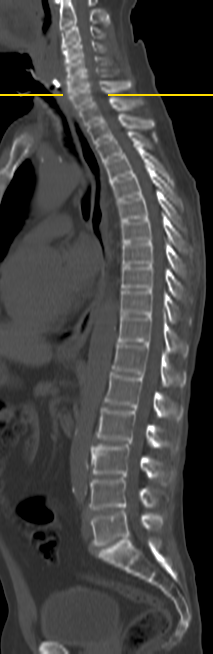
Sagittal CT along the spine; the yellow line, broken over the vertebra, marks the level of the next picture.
The line runs through the body of C7.
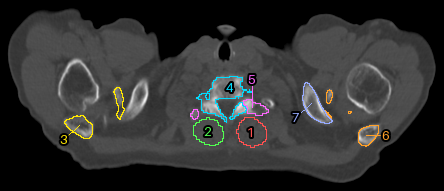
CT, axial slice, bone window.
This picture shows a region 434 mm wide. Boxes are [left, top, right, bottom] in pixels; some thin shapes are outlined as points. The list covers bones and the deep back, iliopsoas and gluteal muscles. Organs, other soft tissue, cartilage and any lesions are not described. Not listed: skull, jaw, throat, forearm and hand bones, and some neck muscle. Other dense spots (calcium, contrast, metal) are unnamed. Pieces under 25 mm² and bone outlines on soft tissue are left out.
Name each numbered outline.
1: left deep back muscles (part)
2: right deep back muscles (part)
3: right scapula
4: C7 vertebra
5: T1 vertebra
6: left scapula
7: left clavicle
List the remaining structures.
Left 1st rib: [261, 98, 274, 107]
Right clavicle: [121, 77, 148, 119]
Left humerus: [345, 62, 391, 114]
Right humerus: [58, 58, 99, 115]